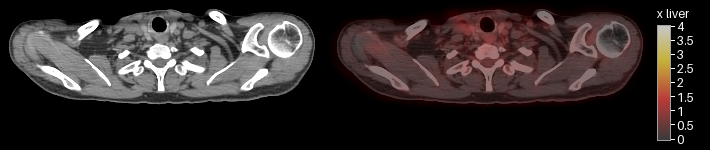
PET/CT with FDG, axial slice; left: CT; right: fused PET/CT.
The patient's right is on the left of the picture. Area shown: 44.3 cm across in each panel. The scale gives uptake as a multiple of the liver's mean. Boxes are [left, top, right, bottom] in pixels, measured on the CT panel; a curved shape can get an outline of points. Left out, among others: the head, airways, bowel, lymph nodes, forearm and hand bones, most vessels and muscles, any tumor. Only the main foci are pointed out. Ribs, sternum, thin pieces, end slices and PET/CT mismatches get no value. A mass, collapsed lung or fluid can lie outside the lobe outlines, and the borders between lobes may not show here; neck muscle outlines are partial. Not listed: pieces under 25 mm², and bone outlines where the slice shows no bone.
The slice passes through the thoracic inlet.
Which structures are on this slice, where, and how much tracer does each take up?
Left thyroid lobe at [170, 22, 176, 33]. Right thyroid lobe at [141, 25, 150, 39]. The left deep back muscles are at [165, 72, 182, 89], mean uptake 0.3 times the liver's. Right deep back muscles [135, 71, 156, 88]: mean uptake 0.3 times the liver's. Left clavicle at [209, 11, 226, 24]. The right clavicle is at outline 95,20 98,21 97,25 73,44 72,41 78,37 77,30, mean uptake 0.3 times the liver's. The left humerus is at [268, 21, 302, 57], mean uptake 0.1 times the liver's. The left scapula is at [242, 24, 269, 57] and outline 259,69 266,69 267,74 257,80 250,88 242,89 241,87 and [208, 73, 218, 83], mean uptake 0.3 times the liver's. Right scapula outline 37,64 57,69 75,82 80,89 67,87 59,78 47,73 and [30, 31, 46, 52] and [92, 65, 108, 83]: mean uptake 0.3 times the liver's. The vertebrae (parts of two levels) are at [148, 44, 170, 58] and [144, 60, 151, 64] and [168, 60, 174, 64] and outline 144,63 148,63 158,69 163,68 168,63 169,65 172,63 173,65 166,69 163,74 163,90 158,89 159,81 157,74 151,68 144,65 and [175, 65, 185, 74] and [134, 66, 143, 74], mean uptake 0.6 times the liver's. Right ribs at [118, 50, 128, 57] and [118, 60, 141, 73]. Left ribs: [191, 48, 203, 55] and [182, 62, 204, 71].